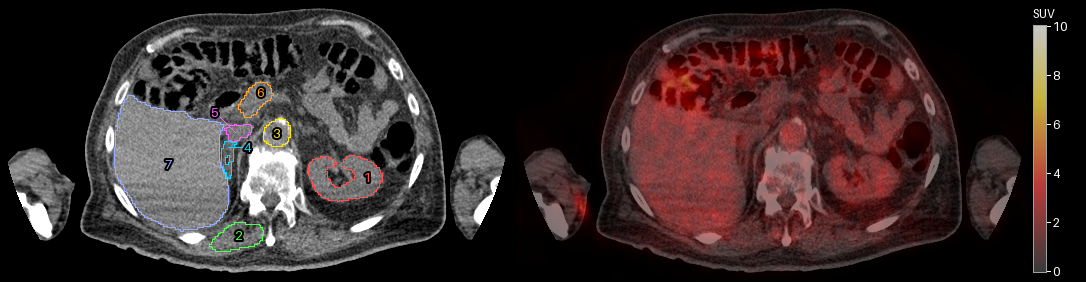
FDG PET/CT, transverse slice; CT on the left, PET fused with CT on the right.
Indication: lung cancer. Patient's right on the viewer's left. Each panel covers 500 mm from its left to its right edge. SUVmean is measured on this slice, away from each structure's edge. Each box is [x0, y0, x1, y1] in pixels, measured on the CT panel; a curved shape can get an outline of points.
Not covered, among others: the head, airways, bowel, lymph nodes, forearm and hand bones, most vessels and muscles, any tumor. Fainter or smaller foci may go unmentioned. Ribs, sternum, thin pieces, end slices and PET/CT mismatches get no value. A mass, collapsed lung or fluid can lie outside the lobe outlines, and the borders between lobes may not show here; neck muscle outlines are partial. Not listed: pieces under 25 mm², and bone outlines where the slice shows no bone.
Abdomen.
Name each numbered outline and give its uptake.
1: left kidney, SUVmean 2.3
2: right deep back muscles, SUVmean 1.1
3: aorta, SUVmean 2.5
4: right adrenal gland
5: inferior vena cava, SUVmean 1.5
6: pancreas, SUVmean 1.6
7: liver, SUVmean 2.0
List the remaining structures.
Left adrenal gland: [303, 127, 316, 134]
Gallbladder: [143, 71, 153, 77]
Left deep back muscles: [278, 219, 340, 252]; SUVmean 1.0
Left humerus: [474, 205, 488, 222]
Right humerus: [18, 193, 50, 236]; SUVmean 0.6
Vertebrae (parts of two levels): [246, 154, 294, 226] and [266, 233, 274, 244]; SUVmean 1.3
Right ribs: [115, 81, 128, 103] and [106, 127, 113, 149] and [114, 184, 136, 214] and [178, 233, 203, 241]
Left ribs: [392, 64, 402, 78] and [408, 93, 417, 114] and [409, 153, 422, 186] and [294, 190, 304, 207] and [352, 216, 382, 231]
Further areas of uptake in the abdomen or pelvis: [161, 73, 175, 88] and [149, 80, 159, 90]; brightest of these: peak SUV 4.8 in this picture.